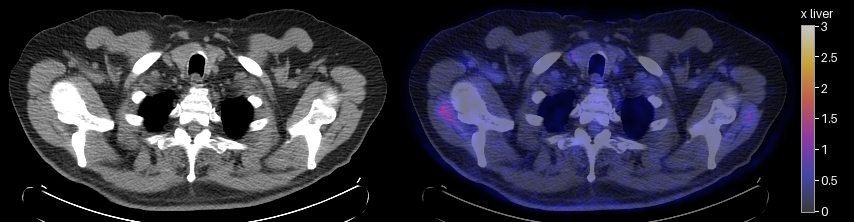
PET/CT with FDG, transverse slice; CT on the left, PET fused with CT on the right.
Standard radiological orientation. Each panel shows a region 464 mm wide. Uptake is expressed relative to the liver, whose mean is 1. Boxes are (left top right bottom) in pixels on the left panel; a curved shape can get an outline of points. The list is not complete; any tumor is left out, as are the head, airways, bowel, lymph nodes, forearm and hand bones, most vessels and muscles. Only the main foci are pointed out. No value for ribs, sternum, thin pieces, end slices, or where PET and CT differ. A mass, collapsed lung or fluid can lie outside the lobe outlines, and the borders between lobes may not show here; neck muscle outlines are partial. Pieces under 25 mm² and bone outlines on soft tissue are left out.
Lower neck and top of the chest.
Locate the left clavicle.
At (238 56 261 74).
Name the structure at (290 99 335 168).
Left scapula, mean uptake 0.3 times the liver's.
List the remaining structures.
Left thyroid lobe: (198 45 219 73)
Left deep back muscles: (198 148 225 177); mean uptake 0.3 times the liver's
Left humerus: (326 97 334 104)
Right humerus: (51 82 81 112); mean uptake 0.2 times the liver's
Vertebrae (parts of three levels): (181 90 211 111) and (180 112 207 125) and (158 130 188 148) and outline 204,132 207,132 208,138 215,140 223,151 217,152 201,144 193,154 194,178 190,181 188,175 192,152 187,146 194,145 197,137; mean uptake 0.6 times the liver's
Right clavicle: (134 52 160 73)
Right upper lobe: (139 92 171 131)
Right scapula: outline 81,100 92,115 112,122 110,128 91,131 86,136 83,166 79,165 72,145 72,136 77,128 58,116 58,113 72,110; mean uptake 0.4 times the liver's
Right thyroid lobe: (172 43 197 70); mean uptake 0.4 times the liver's
Right ribs: (131 90 144 102) and (173 106 180 113) and (125 113 142 124) and (147 136 162 142)
Right deep back muscles: (158 146 186 175); mean uptake 0.3 times the liver's
Left upper lobe: (222 100 250 135)
Left ribs: (248 96 261 106) and (210 109 218 120) and (250 119 266 130) and (219 138 245 149)